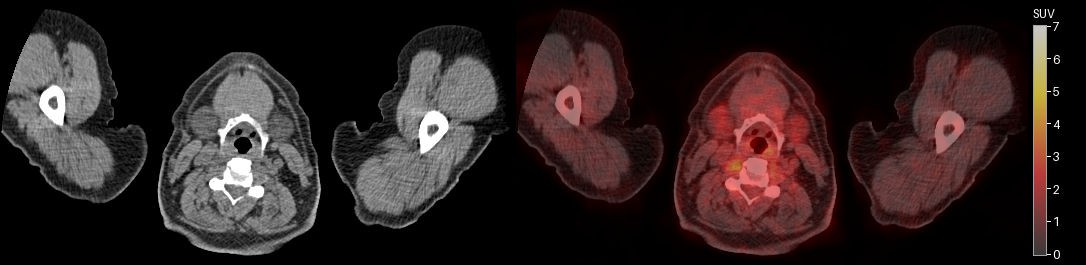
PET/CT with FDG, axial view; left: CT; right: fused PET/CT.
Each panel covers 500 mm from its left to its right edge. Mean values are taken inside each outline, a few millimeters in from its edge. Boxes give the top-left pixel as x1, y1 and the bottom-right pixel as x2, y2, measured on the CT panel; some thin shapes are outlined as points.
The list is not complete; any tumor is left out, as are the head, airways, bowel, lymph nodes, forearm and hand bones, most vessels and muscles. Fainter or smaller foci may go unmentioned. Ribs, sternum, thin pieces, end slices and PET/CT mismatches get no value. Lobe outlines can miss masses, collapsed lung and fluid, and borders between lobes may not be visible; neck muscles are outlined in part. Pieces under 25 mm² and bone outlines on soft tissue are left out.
The slice passes through the middle of the neck.
The left humerus is at x1=419 y1=111 x2=447 y2=153, mean SUV 1.2. Right humerus x1=40 y1=85 x2=64 y2=125: mean SUV 1.4. Cervical vertebrae (parts of two levels) at x1=229 y1=158 x2=250 y2=174 and x1=209 y1=169 x2=236 y2=202 and x1=241 y1=175 x2=251 y2=185 and x1=249 y1=186 x2=262 y2=193 and x1=249 y1=194 x2=262 y2=196.